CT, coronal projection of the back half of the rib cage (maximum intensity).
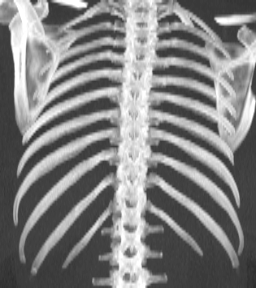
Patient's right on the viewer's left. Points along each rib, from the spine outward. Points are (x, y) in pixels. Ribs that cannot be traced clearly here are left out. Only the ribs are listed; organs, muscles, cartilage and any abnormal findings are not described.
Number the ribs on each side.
Right rib 2: (71, 23)
Right rib 3: (112, 26) (91, 29)
Right rib 4: (112, 41) (91, 45) (69, 53)
Right rib 5: (111, 55) (89, 59) (67, 69)
Right rib 6: (108, 73) (86, 77) (64, 87)
Right rib 7: (105, 92) (83, 99) (62, 108)
Right rib 8: (103, 114) (83, 121) (62, 130)
Right rib 9: (104, 134) (83, 142) (62, 155)
Right rib 10: (103, 155) (82, 169) (60, 188)
Right rib 11: (101, 185) (79, 207) (58, 232)
Right rib 12: (100, 220) (79, 246)
Left rib 1: (170, 4)
Left rib 2: (169, 13)
Left rib 3: (171, 27)
Left rib 4: (170, 43) (191, 47)
Left rib 5: (168, 61) (189, 64) (208, 72)
Left rib 6: (165, 81) (185, 82) (205, 90)
Left rib 7: (163, 96) (183, 102) (204, 110)
Left rib 8: (162, 117) (183, 123) (204, 133)
Left rib 9: (162, 135) (183, 144) (203, 156)
Left rib 10: (162, 158) (182, 168) (202, 181)
Left rib 11: (160, 182) (180, 198) (200, 213)
Left rib 12: (159, 212) (179, 230) (200, 250)